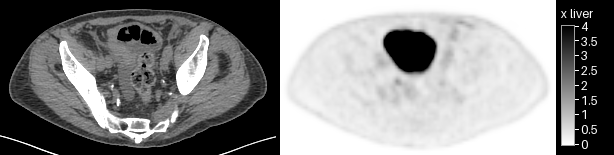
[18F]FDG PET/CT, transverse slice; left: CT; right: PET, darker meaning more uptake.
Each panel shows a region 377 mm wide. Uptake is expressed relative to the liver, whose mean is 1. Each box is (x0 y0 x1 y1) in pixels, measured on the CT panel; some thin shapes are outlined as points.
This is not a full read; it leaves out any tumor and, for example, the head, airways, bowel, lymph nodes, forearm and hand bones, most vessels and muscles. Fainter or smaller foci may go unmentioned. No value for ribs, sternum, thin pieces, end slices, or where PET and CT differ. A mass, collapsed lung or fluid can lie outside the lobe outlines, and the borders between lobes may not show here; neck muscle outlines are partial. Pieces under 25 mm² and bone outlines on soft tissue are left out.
Pelvis.
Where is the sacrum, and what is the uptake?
Outline 102,97 108,112 119,119 134,117 148,120 148,127 151,130 159,122 168,120 168,124 164,131 154,131 142,137 139,142 123,132 111,132 104,120; mean uptake 0.5 times the liver's.
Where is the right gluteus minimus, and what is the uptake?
Outline 50,41 55,43 58,56 58,62 53,65 54,69 64,73 73,89 65,85 50,65 47,47; mean uptake 0.4 times the liver's.
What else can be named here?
Left gluteus medius: outline 223,35 231,38 236,46 242,62 243,79 215,96 194,102 194,96 206,85 219,81 231,72 229,70 230,57 219,42 219,38; mean uptake 0.3 times the liver's
Left iliac vein: (160 55 168 69)
Right gluteus medius: outline 38,44 44,48 45,66 50,74 82,102 81,108 74,107 35,85 32,79 31,60 33,48; mean uptake 0.4 times the liver's
Right iliac artery: (98 53 103 69)
Right ilium: outline 63,41 68,51 95,80 102,107 102,123 97,121 88,103 65,73 59,52 59,44; mean uptake 0.5 times the liver's
Left gluteus maximus: outline 242,80 246,82 245,91 230,107 194,123 179,133 170,134 187,120 192,111 219,97; mean uptake 0.3 times the liver's
Left iliac artery: (163 44 171 57)
Left ilium: (177 35 208 95) and (172 111 177 120); mean uptake 0.5 times the liver's
Left gluteus minimus: (200 36 219 85); mean uptake 0.4 times the liver's
Left iliopsoas: (173 23 208 64); mean uptake 0.5 times the liver's
Right iliac vein: (104 57 112 67)
Right gluteus maximus: outline 34,88 50,94 79,115 98,127 102,127 108,134 100,135 68,121 47,104; mean uptake 0.3 times the liver's
Right iliopsoas: (59 32 95 70); mean uptake 0.4 times the liver's
There is also increased uptake at (103 29 156 73) (peak over 4 x liver, where the scale ends).